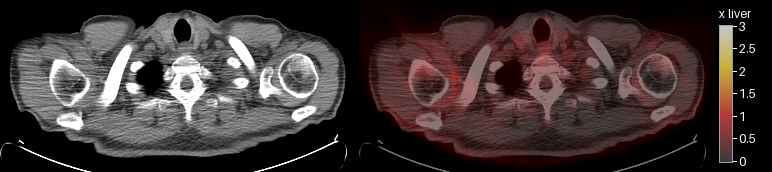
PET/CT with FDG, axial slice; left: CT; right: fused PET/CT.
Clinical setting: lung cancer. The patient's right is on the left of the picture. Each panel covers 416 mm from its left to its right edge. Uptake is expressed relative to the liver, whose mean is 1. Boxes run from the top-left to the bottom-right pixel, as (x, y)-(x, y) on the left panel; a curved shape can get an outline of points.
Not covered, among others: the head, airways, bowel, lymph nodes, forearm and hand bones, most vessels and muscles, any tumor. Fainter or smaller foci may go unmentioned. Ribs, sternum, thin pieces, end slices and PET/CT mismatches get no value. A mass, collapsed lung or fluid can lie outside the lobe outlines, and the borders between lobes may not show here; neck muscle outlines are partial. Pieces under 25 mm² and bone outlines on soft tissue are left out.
Level of the thoracic inlet.
The upper lobe of the right lung is at (137, 62)-(161, 92). Left lobe of the thyroid: (194, 30)-(199, 47). Right lobe of the thyroid: (162, 25)-(172, 45). The left paraspinal muscles are at (193, 96)-(212, 122), about 0.1 x liver. Right paraspinal muscles (161, 99)-(182, 124): about 0.2 x liver. Left clavicle: (230, 38)-(253, 69). Right clavicle, outline (127, 47) (129, 53) (114, 98) (106, 107) (92, 104) (91, 100) (103, 90) (114, 63), about 0.3 x liver. Left humerus, (278, 54)-(317, 98), about 0.2 x liver. Right humerus, (50, 59)-(88, 106), about 0.3 x liver. Left scapula, (259, 69)-(283, 97) and (293, 105)-(315, 120), about 0.2 x liver. The right scapula is at (57, 111)-(81, 128), about 0.2 x liver. Vertebrae (parts of three levels), (172, 55)-(199, 74) and outline (177, 74) (182, 75) (179, 88) (184, 92) (193, 88) (194, 82) (190, 76) (193, 74) (206, 87) (190, 106) (189, 119) (186, 118) (185, 106) (168, 91) and (208, 99)-(216, 105) and (159, 100)-(169, 108), about 0.5 x liver. Right ribs at (131, 62)-(143, 71) and (164, 71)-(172, 79) and (128, 84)-(140, 93) and (148, 100)-(158, 104). Left ribs: (227, 58)-(239, 67) and (200, 68)-(210, 76) and (233, 79)-(247, 88).